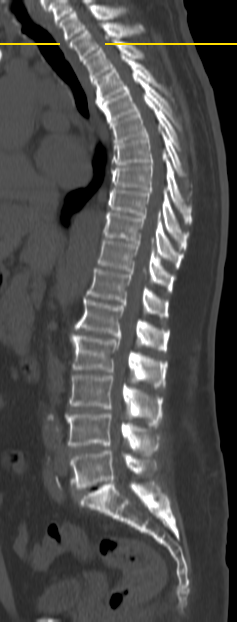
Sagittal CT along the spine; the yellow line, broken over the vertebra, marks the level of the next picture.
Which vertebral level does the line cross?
The slice is at T2.
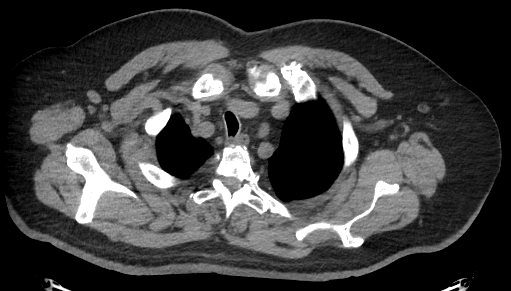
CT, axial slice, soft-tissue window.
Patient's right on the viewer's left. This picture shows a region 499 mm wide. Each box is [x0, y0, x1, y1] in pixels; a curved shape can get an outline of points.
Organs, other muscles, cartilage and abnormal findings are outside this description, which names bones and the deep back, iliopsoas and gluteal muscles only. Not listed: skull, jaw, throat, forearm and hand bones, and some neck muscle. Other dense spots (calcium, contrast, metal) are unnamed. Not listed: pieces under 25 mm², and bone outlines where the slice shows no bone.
Structures:
T2: [217, 148, 252, 179]
Part of T3: outline 216,180 231,199 247,185 249,195 259,198 265,210 257,211 240,196 228,212 225,194 213,184 and [194, 190, 215, 202]
Left rib 1: [287, 64, 316, 103]
Left rib 2: [342, 127, 357, 167]
Left rib 3: outline 255,177 257,178 256,185 278,202 287,214 268,208 265,200 252,188 251,181
Right rib 1: [146, 111, 169, 135]
Right rib 2: [141, 166, 175, 186]
Sternum: [252, 70, 259, 76]
Left clavicle: [254, 71, 280, 95]
Right clavicle: [192, 74, 222, 97]
Left scapula: outline 380,181 395,184 397,190 380,195 372,208 350,226 350,234 362,240 358,245 344,244 339,233 332,228 318,227 301,238 297,236 298,230 310,224 331,222 341,225 363,213 371,205 375,186
Right scapula: outline 68,144 90,150 110,177 130,192 109,190 101,194 87,222 80,222 75,217 86,180 68,166
Left paraspinal muscles: [231, 205, 266, 237]
Right paraspinal muscles: [187, 198, 222, 227]